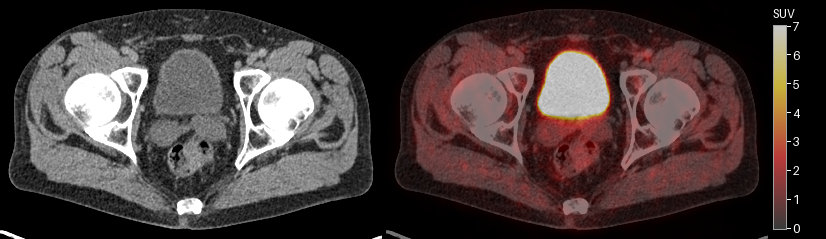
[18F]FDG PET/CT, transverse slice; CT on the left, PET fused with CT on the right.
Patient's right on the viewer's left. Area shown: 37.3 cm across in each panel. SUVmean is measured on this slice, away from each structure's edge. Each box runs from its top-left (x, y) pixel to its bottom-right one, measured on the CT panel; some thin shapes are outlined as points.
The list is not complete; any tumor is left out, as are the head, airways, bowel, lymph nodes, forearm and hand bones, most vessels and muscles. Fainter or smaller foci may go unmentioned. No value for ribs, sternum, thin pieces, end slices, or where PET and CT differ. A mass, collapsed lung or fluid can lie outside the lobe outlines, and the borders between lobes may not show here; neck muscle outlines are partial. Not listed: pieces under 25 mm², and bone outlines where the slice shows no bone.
Pelvic level.
On this slice:
Urinary bladder: (154, 49) to (222, 113); peak above SUV 7, the top of the scale
Left external iliac or femoral artery: (258, 48) to (266, 56)
Right external iliac or femoral artery: (121, 46) to (129, 53)
Left external iliac or femoral vein: (247, 53) to (258, 64)
Right external iliac or femoral vein: (128, 49) to (138, 61)
Left gluteus maximus: (218, 146) to (354, 207); SUVmean 0.9
Right gluteus maximus: (33, 140) to (161, 209); SUVmean 0.9
Left gluteus medius: (324, 134) to (343, 147)
Right gluteus medius: (28, 82) to (55, 138); SUVmean 0.8
Left gluteus minimus: (312, 100) to (331, 132)
Right gluteus minimus: (47, 96) to (77, 132); SUVmean 1.3
Left iliopsoas: (262, 48) to (304, 73); SUVmean 1.1
Right iliopsoas: (78, 42) to (123, 67); SUVmean 1.1
Left hip bone around the acetabulum: outline (248, 69) (260, 69) (269, 76) (269, 81) (252, 97) (251, 110) (255, 121) (286, 129) (292, 135) (283, 144) (252, 156) (239, 168) (235, 163) (244, 147) (245, 117) (233, 77) (235, 71); SUVmean 0.8
Right hip bone around the acetabulum: (85, 66) to (147, 161); SUVmean 0.8
Coccyx or lowest sacrum: (178, 199) to (201, 213); SUVmean 0.5
Left femur: (258, 77) to (313, 132); SUVmean 0.5
Right femur: (65, 72) to (120, 126); SUVmean 0.5